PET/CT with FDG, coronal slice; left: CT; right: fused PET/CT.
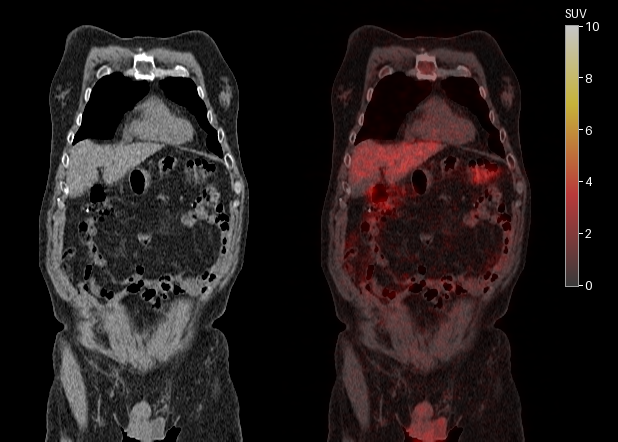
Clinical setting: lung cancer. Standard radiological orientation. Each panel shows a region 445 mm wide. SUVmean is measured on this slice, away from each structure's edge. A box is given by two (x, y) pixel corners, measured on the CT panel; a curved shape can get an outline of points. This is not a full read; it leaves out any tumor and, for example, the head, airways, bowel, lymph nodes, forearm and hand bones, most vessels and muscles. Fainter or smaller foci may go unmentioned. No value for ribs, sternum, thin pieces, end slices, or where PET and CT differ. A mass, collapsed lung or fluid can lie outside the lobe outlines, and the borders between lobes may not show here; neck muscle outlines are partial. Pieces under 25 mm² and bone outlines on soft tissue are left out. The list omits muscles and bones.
The plane lies in the front part of the trunk.
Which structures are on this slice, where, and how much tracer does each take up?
[{"structure": "liver", "location": "(66, 139)-(163, 196)", "uptake": "SUVmean 2.4"}, {"structure": "right middle lobe", "location": "(73, 92)-(146, 143)", "uptake": "SUVmean 0.3, well below the liver"}, {"structure": "left upper lobe", "location": "outline (167, 77) (189, 79) (195, 84) (196, 93) (206, 110) (206, 119) (217, 133) (221, 156) (207, 147) (208, 133) (200, 126) (195, 114) (186, 106) (175, 102) (164, 93) (160, 81)", "uptake": "SUVmean 0.3, well below the liver"}, {"structure": "right upper lobe", "location": "(91, 73)-(146, 96)", "uptake": "SUVmean 0.3, well below the liver"}, {"structure": "stomach", "location": "(128, 167)-(149, 194) and (157, 157)-(177, 173)", "uptake": "SUVmean 0.5, well below the liver"}, {"structure": "myocardium", "location": "(175, 118)-(192, 141)", "uptake": "SUVmean 1.1, below the liver"}, {"structure": "right ventricle", "location": "(132, 97)-(182, 143)", "uptake": "SUVmean 1.1, below the liver"}]